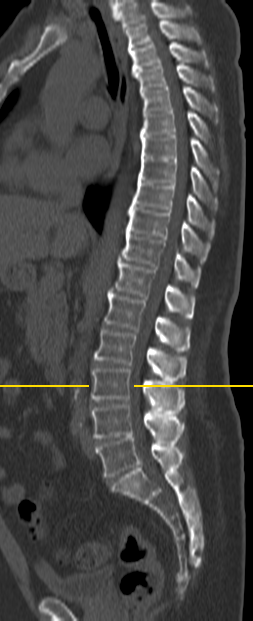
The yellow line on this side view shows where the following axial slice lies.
Level: L3.
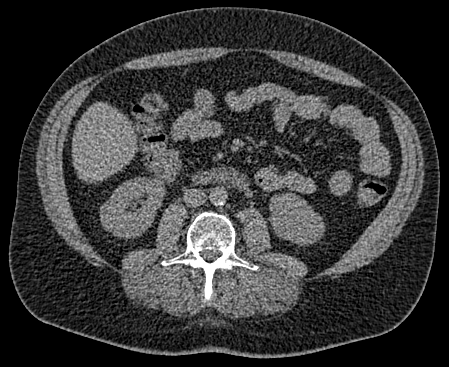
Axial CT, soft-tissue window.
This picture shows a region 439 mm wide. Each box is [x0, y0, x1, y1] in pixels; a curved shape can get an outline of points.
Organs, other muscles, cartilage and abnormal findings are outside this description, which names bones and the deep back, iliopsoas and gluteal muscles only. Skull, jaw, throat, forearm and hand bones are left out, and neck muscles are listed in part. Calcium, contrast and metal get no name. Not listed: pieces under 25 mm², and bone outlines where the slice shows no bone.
[{"structure": "L3", "location": "outline 204,212 229,220 234,229 232,250 235,256 257,266 219,265 212,272 209,298 206,298 206,271 203,267 195,267 189,262 163,264 187,250 190,225"}, {"structure": "left paraspinal muscles", "location": "[216, 266, 294, 316]"}, {"structure": "right paraspinal muscles", "location": "[127, 268, 203, 313]"}, {"structure": "left psoas muscle", "location": "[239, 209, 269, 253]"}, {"structure": "right psoas muscle", "location": "[156, 203, 185, 251]"}]